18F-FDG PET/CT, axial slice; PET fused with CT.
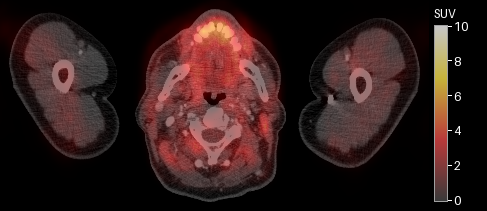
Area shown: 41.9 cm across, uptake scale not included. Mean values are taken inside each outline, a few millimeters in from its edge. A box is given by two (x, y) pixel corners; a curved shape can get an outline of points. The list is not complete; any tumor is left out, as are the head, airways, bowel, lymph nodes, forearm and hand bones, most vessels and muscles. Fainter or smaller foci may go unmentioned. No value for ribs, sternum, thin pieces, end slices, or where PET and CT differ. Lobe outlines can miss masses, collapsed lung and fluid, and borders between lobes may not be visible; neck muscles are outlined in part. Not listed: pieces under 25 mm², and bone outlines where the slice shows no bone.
Level of the upper cervical spine.
The left humerus is at (350, 67)-(371, 103), SUVmean about 1.1. The right humerus is at (52, 59)-(73, 93), SUVmean about 1.4. Cervical vertebrae (parts of two levels): (204, 108)-(222, 126) and outline (189, 113) (199, 123) (200, 136) (206, 142) (219, 142) (231, 128) (239, 131) (239, 136) (222, 148) (216, 162) (209, 164) (208, 153) (192, 135) and (223, 114)-(228, 124) and (232, 125)-(239, 130).
An area of increased uptake lies at the level of the upper neck, over 4 cm in front of the spine, near the midline, covering (179, 17)-(252, 102); peak SUV 5.8 in this picture. A focus of increased uptake lies at the level of the upper neck, far left of the midline, at (260, 114)-(268, 134); peak SUV 4.3 in this picture. A focus of increased uptake lies at the level of the upper neck, right of the midline, next to the spine, at (185, 134)-(202, 152); peak SUV 3.9 in this picture. There is a focus of increased uptake at the level of the upper neck, far right of the midline (peak SUV 3.2 in this picture), at (161, 146)-(175, 161). At the edge of a vertebra, degenerative change or muscle can take up FDG; infection, inflammation or a tumor can look the same.